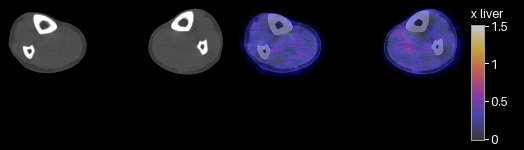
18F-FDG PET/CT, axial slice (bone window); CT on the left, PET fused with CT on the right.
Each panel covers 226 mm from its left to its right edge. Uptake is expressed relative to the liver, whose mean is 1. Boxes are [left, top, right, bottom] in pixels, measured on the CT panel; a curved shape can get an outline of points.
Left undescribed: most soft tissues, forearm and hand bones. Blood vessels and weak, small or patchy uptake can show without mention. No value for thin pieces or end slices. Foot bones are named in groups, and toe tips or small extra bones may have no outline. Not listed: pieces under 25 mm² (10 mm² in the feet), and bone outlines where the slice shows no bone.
The slice passes through the lower legs.
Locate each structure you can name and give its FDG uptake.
| Structure | Location | Uptake |
|---|---|---|
| left fibula | [197, 39, 208, 54] | - |
| right fibula | [22, 45, 34, 58] | - |
| left tibia | [171, 10, 194, 32] | mean uptake 0.1 times the liver's |
| right tibia | [32, 13, 57, 34] | mean uptake 0.1 times the liver's |